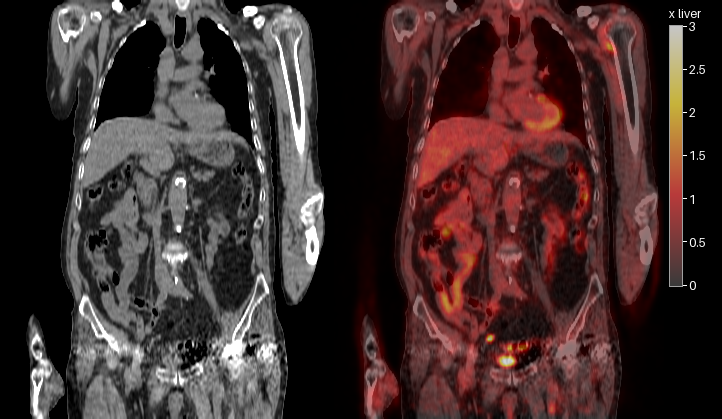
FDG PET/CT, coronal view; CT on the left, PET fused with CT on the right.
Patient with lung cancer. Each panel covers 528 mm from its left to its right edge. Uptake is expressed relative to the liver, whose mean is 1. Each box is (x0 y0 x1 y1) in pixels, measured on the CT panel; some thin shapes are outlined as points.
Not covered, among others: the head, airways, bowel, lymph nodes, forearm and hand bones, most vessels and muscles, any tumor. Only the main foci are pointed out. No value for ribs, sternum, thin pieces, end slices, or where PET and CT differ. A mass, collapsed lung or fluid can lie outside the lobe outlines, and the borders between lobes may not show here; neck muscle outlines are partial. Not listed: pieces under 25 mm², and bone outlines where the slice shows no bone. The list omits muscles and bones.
The plane lies in the middle of the trunk.
Urinary bladder (163 353 182 368): peak above 3 times the liver's mean, the top of the scale. The liver is at (83 116 234 187), mean uptake on this slice 1.0 times the whole liver's mean. Left lower lobe: (244 134 251 143). The right lower lobe is at (96 122 99 127). Right middle lobe (97 81 153 121): mean uptake 0.3 times the liver's. The left upper lobe is at (198 19 250 133), mean uptake 0.2 times the liver's. The right upper lobe is at (104 25 163 87), mean uptake 0.2 times the liver's. The pancreas is at (138 178 157 205) and (194 169 214 180), mean uptake 0.7 times the liver's. The stomach is at (190 138 234 168), mean uptake 0.3 times the liver's. Myocardium: outline 205,97 208,97 209,100 215,100 216,103 223,106 225,121 215,130 194,130 193,127 188,127 187,122 190,125 216,125 219,121 219,113 216,112 214,106 206,105 205,102 202,102. The left atrium is at (171 88 200 121), mean uptake 0.8 times the liver's. Right atrium, (154 94 173 121), mean uptake 0.8 times the liver's. Left ventricle (188 103 218 124): mean uptake 0.9 times the liver's. The aorta is at (170 172 186 227) and (181 44 203 58), mean uptake 0.7 times the liver's. Left iliac artery: (175 278 191 299). The left external iliac or femoral artery is at (212 338 217 346). Right iliac artery at (157 288 166 302). Right femoral artery: (124 369 130 384). Right external iliac or femoral artery at (133 344 138 352). The left common iliac vein is at (166 281 179 296). The left external iliac or femoral vein is at (210 344 214 355). Right external iliac or femoral vein, (131 350 142 380), mean uptake 0.8 times the liver's. Right common iliac vein: (157 278 165 290). The inferior vena cava is at (152 219 167 274) and (156 119 161 124) and (157 209 160 215). Portal and splenic vein, (139 153 160 174) and (192 172 198 174), mean uptake 0.6 times the liver's. The pulmonary artery is at (172 66 199 80), mean uptake 0.7 times the liver's.
Focal uptake in the left arm or shoulder, at (272 44 278 49): peak uptake 1.9 times the liver's mean.
There is also increased uptake at (153 335 157 340) (peak uptake 2.8 times the liver's mean), outside the named organs.